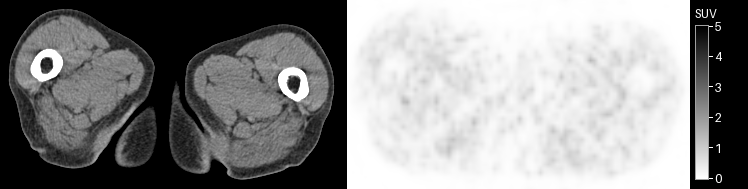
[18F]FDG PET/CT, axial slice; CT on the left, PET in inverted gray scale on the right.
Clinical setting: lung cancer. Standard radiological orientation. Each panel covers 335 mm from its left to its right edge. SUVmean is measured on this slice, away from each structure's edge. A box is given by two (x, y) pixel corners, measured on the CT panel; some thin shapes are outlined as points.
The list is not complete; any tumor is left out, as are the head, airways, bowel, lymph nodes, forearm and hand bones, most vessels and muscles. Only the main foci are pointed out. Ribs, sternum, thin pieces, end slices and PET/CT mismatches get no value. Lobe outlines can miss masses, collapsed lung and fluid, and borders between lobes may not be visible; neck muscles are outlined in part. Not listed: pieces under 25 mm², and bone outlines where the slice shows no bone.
Upper thighs.
[{"structure": "left gluteus maximus", "location": "(236, 114)-(299, 161)", "uptake": "SUVmean about 0.4"}, {"structure": "right gluteus maximus", "location": "(39, 102)-(84, 145)", "uptake": "SUVmean about 0.4"}, {"structure": "left femur", "location": "(278, 67)-(308, 101)", "uptake": "SUVmean about 0.2"}, {"structure": "right femur", "location": "(31, 48)-(62, 81)", "uptake": "SUVmean about 0.2"}]